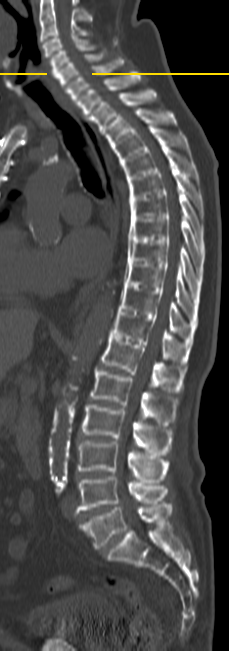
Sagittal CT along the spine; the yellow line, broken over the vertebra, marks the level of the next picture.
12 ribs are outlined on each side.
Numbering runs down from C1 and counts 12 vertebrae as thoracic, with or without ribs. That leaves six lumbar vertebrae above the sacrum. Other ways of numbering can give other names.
Level: C6.
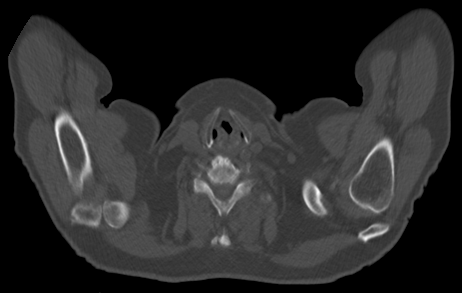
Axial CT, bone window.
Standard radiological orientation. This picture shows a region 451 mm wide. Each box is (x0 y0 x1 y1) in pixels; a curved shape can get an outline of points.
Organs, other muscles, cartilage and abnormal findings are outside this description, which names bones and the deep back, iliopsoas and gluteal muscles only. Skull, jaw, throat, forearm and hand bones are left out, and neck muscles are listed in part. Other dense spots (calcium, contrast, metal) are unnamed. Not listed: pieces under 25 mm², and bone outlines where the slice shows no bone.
C6 vertebra: (198 157 249 184). The part of C7 is at outline 197,177 221,202 226,202 240,183 253,180 254,184 248,193 234,202 226,215 220,216 209,197 194,190. Part of T1 at (212 235 228 245). Left clavicle at (302 179 331 216). The right clavicle is at (102 201 130 227). The left humerus is at (347 136 394 213). Right humerus: (54 108 101 201). Left scapula: (359 222 387 242). Right scapula at (71 196 102 227). The left deep back muscles (part) are at (231 203 259 243). The right deep back muscles (part) are at (186 200 213 237).